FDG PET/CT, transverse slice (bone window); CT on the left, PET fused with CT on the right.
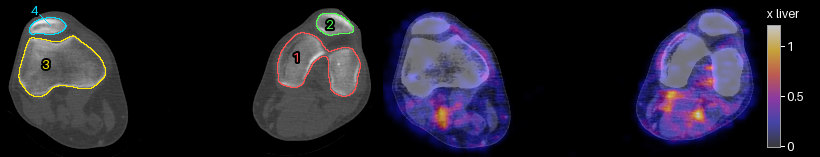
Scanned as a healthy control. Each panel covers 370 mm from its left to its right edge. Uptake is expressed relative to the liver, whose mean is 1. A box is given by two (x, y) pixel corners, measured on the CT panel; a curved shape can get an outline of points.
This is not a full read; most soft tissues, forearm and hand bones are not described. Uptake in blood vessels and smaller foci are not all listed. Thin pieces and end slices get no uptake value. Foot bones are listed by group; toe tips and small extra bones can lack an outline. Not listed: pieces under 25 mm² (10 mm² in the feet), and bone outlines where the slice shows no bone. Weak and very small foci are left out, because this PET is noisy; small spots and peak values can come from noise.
Level of the knees.
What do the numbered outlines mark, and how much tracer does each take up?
1: left femur, mean uptake 0.1 times the liver's
2: left patella, mean uptake 0.1 times the liver's
3: right femur, mean uptake 0.1 times the liver's
4: right patella, mean uptake 0.1 times the liver's